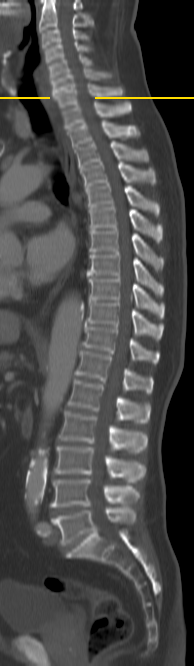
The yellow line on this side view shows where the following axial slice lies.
Level: C7.
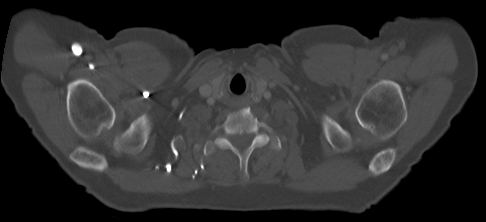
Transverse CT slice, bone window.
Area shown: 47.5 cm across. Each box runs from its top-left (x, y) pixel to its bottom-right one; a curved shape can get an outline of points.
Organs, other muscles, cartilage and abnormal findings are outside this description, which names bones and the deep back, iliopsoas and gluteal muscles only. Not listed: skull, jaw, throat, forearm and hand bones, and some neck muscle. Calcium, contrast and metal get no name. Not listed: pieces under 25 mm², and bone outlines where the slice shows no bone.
Labeled structures:
- C7: (212, 108) to (273, 133) and outline (257, 135) (267, 137) (268, 140) (251, 151) (247, 160) (246, 177) (240, 168) (238, 155) (231, 148) (218, 147) (218, 141) (227, 140) (242, 154)
- Part of T1: (204, 138) to (225, 154) and (263, 135) to (280, 148)
- Left clavicle: (321, 114) to (352, 149)
- Right clavicle: (114, 114) to (152, 150)
- Left humerus: (354, 79) to (406, 140)
- Right humerus: (66, 78) to (115, 142)
- Left scapula: (369, 149) to (395, 176)
- Right scapula: (70, 146) to (106, 172)
- Left paraspinal muscles (part): (251, 149) to (279, 179)
- Right paraspinal muscles (part): (208, 152) to (236, 181)